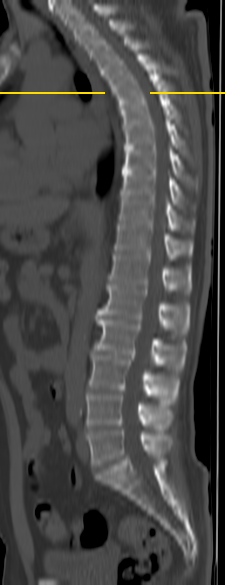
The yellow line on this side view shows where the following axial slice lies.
The line crosses the T5 vertebral body.
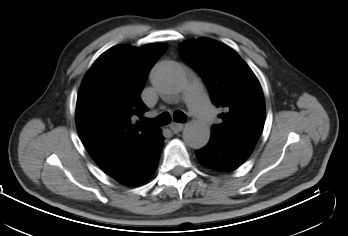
Transverse CT slice, soft-tissue window.
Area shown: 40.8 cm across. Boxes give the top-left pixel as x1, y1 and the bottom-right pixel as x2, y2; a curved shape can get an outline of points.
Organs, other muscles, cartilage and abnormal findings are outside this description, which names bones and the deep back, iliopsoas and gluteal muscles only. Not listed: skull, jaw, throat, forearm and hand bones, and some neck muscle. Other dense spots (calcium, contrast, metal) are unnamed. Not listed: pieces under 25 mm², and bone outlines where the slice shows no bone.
Anatomy:
T5 vertebra: x1=162 y1=140 x2=190 y2=170 and x1=164 y1=173 x2=194 y2=196
Part of T6: x1=152 y1=175 x2=174 y2=194 and x1=182 y1=172 x2=191 y2=179
Left 2nd rib: x1=223 y1=39 x2=237 y2=49
Left 3rd rib: x1=248 y1=62 x2=267 y2=94
Left 4th rib: x1=263 y1=112 x2=271 y2=141
Left 5th rib: x1=234 y1=160 x2=252 y2=176
Left 6th rib: x1=193 y1=167 x2=204 y2=175
Right 2nd rib: x1=89 y1=43 x2=113 y2=65
Right 3rd rib: x1=70 y1=90 x2=75 y2=113
Right 4th rib: x1=71 y1=134 x2=84 y2=155
Right 5th rib: x1=89 y1=165 x2=109 y2=184
Right 6th rib: x1=131 y1=168 x2=162 y2=194
Sternum: x1=141 y1=29 x2=181 y2=42
Left scapula: outline 292,132 298,136 298,140 285,147 283,156 276,165 257,177 254,182 254,191 242,192 240,190 243,187 250,184 260,172 273,165 280,158 289,134
Right scapula: outline 53,154 75,181 82,186 97,190 106,200 101,200 93,191 74,183 59,166 47,162 47,159
Left deep back muscles: x1=184 y1=181 x2=211 y2=198
Right deep back muscles: x1=151 y1=186 x2=176 y2=202